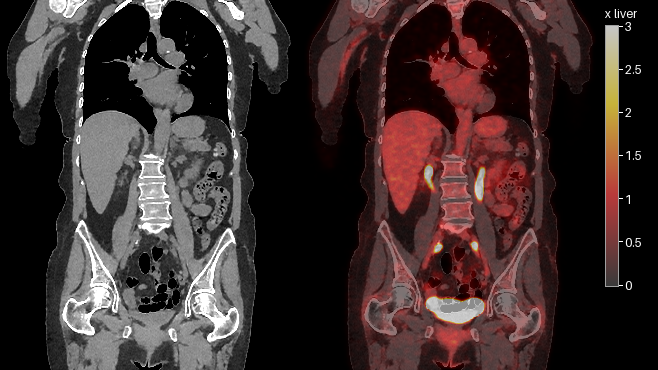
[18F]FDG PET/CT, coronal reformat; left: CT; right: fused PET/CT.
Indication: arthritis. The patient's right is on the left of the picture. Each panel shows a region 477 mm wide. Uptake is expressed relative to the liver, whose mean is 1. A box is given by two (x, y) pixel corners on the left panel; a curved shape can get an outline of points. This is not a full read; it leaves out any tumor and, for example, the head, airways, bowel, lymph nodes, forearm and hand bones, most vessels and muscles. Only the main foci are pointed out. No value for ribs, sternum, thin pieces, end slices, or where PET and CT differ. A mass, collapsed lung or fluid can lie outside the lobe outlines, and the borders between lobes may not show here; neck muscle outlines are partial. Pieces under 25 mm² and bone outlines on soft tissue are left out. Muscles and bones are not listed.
The plane lies in the middle of the trunk.
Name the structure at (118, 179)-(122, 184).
Right kidney.
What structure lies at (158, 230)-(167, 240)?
Left iliac vein.
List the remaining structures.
Urinary bladder: (130, 310)-(174, 324); peak above 3 times the liver's mean, the top of the scale
Myocardium: (176, 94)-(193, 111)
Left atrium: (144, 75)-(177, 100); mean uptake 0.8 times the liver's
Aorta: (154, 107)-(169, 151) and (159, 39)-(174, 50); mean uptake 0.8 times the liver's
Right upper lobe: (84, 4)-(148, 79); mean uptake 0.1 times the liver's
Left adrenal gland: (170, 137)-(177, 148)
Left upper lobe: (161, 0)-(227, 88); mean uptake 0.1 times the liver's
Stomach: (172, 115)-(204, 136); mean uptake 0.9 times the liver's
Left kidney: (184, 157)-(200, 178)
Pancreas: (184, 139)-(210, 150); mean uptake 0.7 times the liver's
Liver: (79, 110)-(139, 213); here 1.0 times the whole liver's mean
Right iliac vein: outline (136, 230) (138, 230) (137, 239) (135, 244) (128, 251) (127, 259) (121, 268) (120, 261) (128, 248) (131, 235)
Right middle lobe: (84, 72)-(133, 88)
Right adrenal gland: (131, 131)-(139, 148)
Left lower lobe: (172, 76)-(228, 125); mean uptake 0.1 times the liver's
Left external iliac vein: (182, 265)-(187, 278)
Left iliac artery: (170, 235)-(177, 248) and (180, 257)-(183, 265)
Pulmonary artery: (131, 65)-(156, 78) and (167, 54)-(184, 64); mean uptake 0.8 times the liver's
Right lower lobe: (82, 81)-(155, 131); mean uptake 0.1 times the liver's
Increased uptake in or close to the urinary bladder lies at (123, 296)-(181, 323); peak above 3 times the liver's mean, the top of the scale. The bladder's uptake reaches beyond its CT outline.
A focus of increased uptake lies over the left psoas, at (172, 167)-(182, 199); peak above 3 times the liver's mean, the top of the scale.
Further areas of uptake in the abdomen or pelvis: (122, 165)-(130, 186), (132, 244)-(139, 251) and (169, 241)-(175, 250); brightest of these: peak above 3 times the liver's mean, the top of the scale.